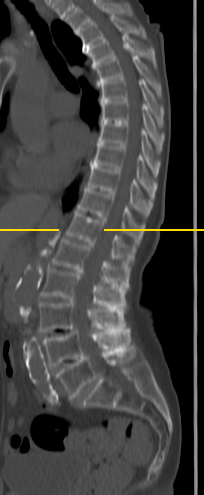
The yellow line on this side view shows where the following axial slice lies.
The line crosses the T12 vertebral body.
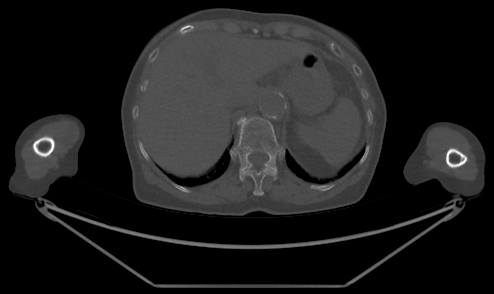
CT, axial slice, bone window.
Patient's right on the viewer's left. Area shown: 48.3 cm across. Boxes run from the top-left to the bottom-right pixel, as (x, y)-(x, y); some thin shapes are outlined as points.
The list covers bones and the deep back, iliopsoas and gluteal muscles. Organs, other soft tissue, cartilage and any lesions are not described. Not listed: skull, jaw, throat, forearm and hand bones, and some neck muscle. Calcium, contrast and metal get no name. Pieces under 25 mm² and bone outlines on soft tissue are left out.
| Structure | Location |
|---|---|
| part of T11 | (244, 168)-(273, 195) |
| T12 vertebra | (235, 117)-(280, 179) |
| left 6th rib | (332, 45)-(343, 57) |
| left 7th rib | (353, 65)-(361, 75) |
| left 8th rib | (361, 90)-(367, 98) |
| left 9th rib | (367, 111)-(371, 123) |
| left 10th rib | (360, 146)-(368, 163) |
| left 11th rib | (311, 185)-(332, 190) |
| right 6th rib | (177, 27)-(188, 34) |
| right 7th rib | (149, 49)-(157, 61) |
| right 8th rib | (141, 81)-(147, 91) |
| right 9th rib | (133, 106)-(137, 118) |
| right 10th rib | (139, 142)-(148, 160) |
| right 11th rib | (174, 184)-(189, 192) |
| right 12th rib | (231, 150)-(236, 158) |
| left humerus | (445, 148)-(466, 168) |
| right humerus | (32, 135)-(54, 157) |
| left deep back muscles | (265, 177)-(311, 202) |
| right deep back muscles | (201, 177)-(250, 201) |